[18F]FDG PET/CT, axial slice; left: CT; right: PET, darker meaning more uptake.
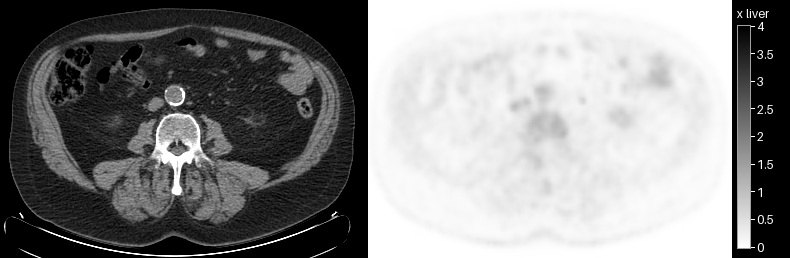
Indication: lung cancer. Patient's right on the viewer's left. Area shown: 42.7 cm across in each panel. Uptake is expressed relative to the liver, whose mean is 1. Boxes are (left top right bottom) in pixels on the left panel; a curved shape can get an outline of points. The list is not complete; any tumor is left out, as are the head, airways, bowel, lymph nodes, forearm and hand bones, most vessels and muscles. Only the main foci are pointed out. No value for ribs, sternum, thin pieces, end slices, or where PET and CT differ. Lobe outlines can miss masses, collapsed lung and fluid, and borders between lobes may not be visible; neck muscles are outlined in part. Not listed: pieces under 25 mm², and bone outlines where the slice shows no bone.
Abdomen.
Aorta (165 84 184 105): mean uptake 0.8 times the liver's. The inferior vena cava is at (148 97 162 110). The left deep back muscles are at (183 167 242 219), mean uptake 0.3 times the liver's. The right deep back muscles are at (115 168 171 218), mean uptake 0.3 times the liver's. Left psoas (206 120 228 155): mean uptake 0.3 times the liver's. Right psoas, (131 123 151 151), mean uptake 0.4 times the liver's. The vertebra is at (151 114 209 194), mean uptake 0.9 times the liver's.